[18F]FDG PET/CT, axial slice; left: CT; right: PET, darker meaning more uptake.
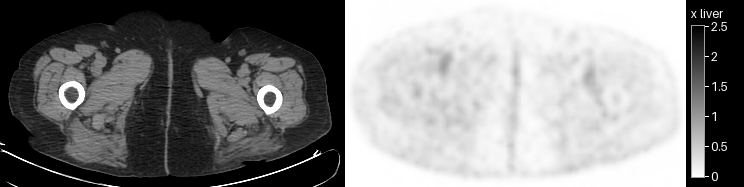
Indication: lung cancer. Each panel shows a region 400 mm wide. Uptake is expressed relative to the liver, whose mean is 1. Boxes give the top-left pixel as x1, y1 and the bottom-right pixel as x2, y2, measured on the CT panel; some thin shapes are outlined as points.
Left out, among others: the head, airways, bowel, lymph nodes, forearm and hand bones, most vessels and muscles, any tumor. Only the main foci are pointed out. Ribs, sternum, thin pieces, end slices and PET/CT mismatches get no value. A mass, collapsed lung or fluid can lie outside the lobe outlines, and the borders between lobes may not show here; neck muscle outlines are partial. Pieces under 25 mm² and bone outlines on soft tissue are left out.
Upper thighs.
[{"structure": "left gluteus maximus", "location": "x1=222 y1=129 x2=275 y2=158", "uptake": "mean uptake 0.3 times the liver's"}, {"structure": "right gluteus maximus", "location": "x1=67 y1=123 x2=124 y2=163", "uptake": "mean uptake 0.3 times the liver's"}, {"structure": "left femur", "location": "x1=257 y1=85 x2=282 y2=114", "uptake": "mean uptake 0.2 times the liver's"}, {"structure": "right femur", "location": "x1=59 y1=81 x2=84 y2=109", "uptake": "mean uptake 0.4 times the liver's"}]